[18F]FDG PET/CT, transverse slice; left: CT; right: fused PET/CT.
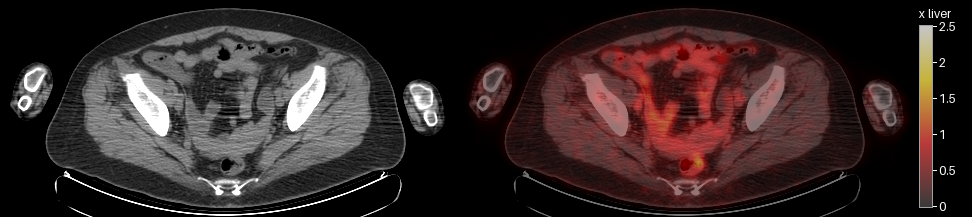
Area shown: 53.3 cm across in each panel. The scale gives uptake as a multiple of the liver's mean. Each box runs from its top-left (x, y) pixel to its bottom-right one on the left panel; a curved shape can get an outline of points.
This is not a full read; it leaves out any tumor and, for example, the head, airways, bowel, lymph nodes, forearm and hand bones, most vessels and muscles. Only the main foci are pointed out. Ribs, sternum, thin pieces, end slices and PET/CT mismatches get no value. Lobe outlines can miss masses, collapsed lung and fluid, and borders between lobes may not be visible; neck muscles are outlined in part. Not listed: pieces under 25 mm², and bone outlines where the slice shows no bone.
Pelvic level.
| Structure | Location | Uptake |
|---|---|---|
| left external iliac artery | (274, 88) to (280, 95) | - |
| right external iliac artery | (178, 93) to (183, 99) | - |
| left external iliac vein | (275, 96) to (282, 106) | - |
| right external iliac vein | (175, 99) to (182, 110) | - |
| left gluteus maximus | outline (359, 123) (364, 123) (362, 133) (359, 141) (351, 148) (274, 182) (266, 180) (267, 173) (278, 162) (304, 143) | mean uptake 0.2 times the liver's |
| right gluteus maximus | outline (90, 125) (121, 134) (157, 150) (181, 165) (197, 184) (182, 184) (106, 153) (94, 139) | mean uptake 0.3 times the liver's |
| left gluteus medius | (305, 70) to (367, 138) | mean uptake 0.2 times the liver's |
| right gluteus medius | outline (90, 80) (100, 82) (106, 98) (150, 143) (132, 134) (110, 131) (89, 123) (85, 87) | mean uptake 0.3 times the liver's |
| left gluteus minimus | outline (344, 68) (351, 72) (341, 92) (311, 121) (310, 118) (328, 90) (334, 74) | mean uptake 0.2 times the liver's |
| right gluteus minimus | outline (103, 73) (111, 75) (120, 84) (146, 121) (148, 130) (139, 125) (112, 97) (102, 80) | mean uptake 0.3 times the liver's |
| left iliopsoas | outline (326, 55) (332, 56) (327, 65) (316, 66) (307, 81) (290, 97) (283, 95) (282, 81) (285, 78) | mean uptake 0.2 times the liver's |
| right iliopsoas | outline (120, 63) (172, 83) (176, 90) (175, 100) (170, 105) (164, 104) (137, 74) (128, 74) (121, 70) | mean uptake 0.3 times the liver's |
| left ilium | (287, 66) to (324, 130) | mean uptake 0.3 times the liver's |
| right ilium | (123, 74) to (168, 135) | mean uptake 0.5 times the liver's |
| sacrum | outline (199, 178) (211, 183) (220, 180) (234, 180) (241, 183) (250, 179) (257, 180) (244, 184) (238, 194) (234, 194) (230, 188) (224, 188) (220, 194) (217, 194) (210, 184) | - |